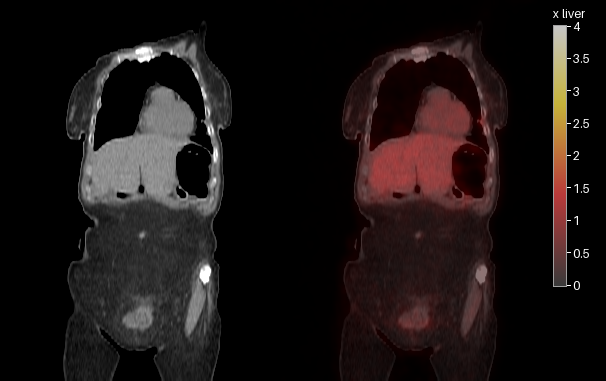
FDG PET/CT, coronal view; CT on the left, PET fused with CT on the right.
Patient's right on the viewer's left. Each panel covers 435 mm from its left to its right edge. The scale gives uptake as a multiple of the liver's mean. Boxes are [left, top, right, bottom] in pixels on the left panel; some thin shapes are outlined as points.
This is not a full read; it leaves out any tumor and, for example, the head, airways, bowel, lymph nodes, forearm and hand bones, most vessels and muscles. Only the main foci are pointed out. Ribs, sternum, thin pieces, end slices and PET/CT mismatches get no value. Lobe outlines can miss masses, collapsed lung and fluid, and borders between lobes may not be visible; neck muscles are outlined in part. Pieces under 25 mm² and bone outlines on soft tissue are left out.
The plane lies in the front part of the trunk.
Gallbladder at [107, 187, 113, 196]. Liver, [92, 134, 188, 199], here 0.9 times the whole liver's mean. Left lower lobe: [192, 137, 211, 149]. Right lower lobe: [95, 144, 99, 146]. Right middle lobe, [95, 91, 143, 143], mean uptake 0.2 times the liver's. Left upper lobe, [149, 53, 203, 118] and [196, 122, 205, 136], mean uptake 0.2 times the liver's. Right upper lobe, [103, 62, 153, 96], mean uptake 0.2 times the liver's. The stomach is at [174, 178, 186, 196]. Myocardium at outline 176,100 178,103 187,103 192,109 194,124 191,133 185,133 192,127 192,122 188,109 184,108 183,105 177,105 172,112 174,127 180,133 175,133 170,127 168,109. The left ventricle is at [173, 106, 191, 133], mean uptake 0.7 times the liver's. The right ventricle is at [143, 87, 175, 136], mean uptake 0.6 times the liver's. Left ilium at [200, 265, 210, 283]. Sternum at [136, 47, 153, 61]. Right ribs at [97, 100, 99, 108] and [91, 116, 96, 124] and [89, 134, 93, 143]. The left ribs are at [194, 72, 199, 77] and [202, 91, 205, 99] and [205, 109, 209, 118] and [208, 125, 213, 133] and [214, 147, 216, 161].